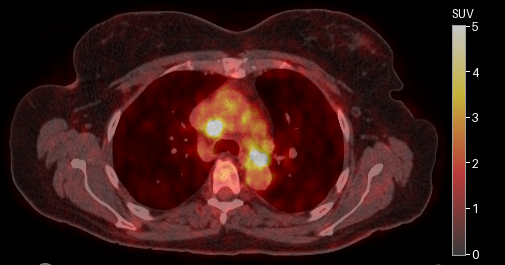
[18F]FDG PET/CT, axial view; PET fused with CT.
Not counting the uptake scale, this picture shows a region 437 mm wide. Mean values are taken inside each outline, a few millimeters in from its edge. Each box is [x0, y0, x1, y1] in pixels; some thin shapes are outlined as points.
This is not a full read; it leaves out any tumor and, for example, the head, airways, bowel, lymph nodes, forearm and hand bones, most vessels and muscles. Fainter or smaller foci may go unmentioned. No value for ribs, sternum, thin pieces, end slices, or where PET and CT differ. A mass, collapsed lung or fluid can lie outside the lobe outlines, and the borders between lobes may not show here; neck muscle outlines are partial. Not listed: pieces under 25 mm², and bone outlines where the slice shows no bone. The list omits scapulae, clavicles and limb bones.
The slice passes through the chest.
| Structure | Location | Uptake |
|---|---|---|
| left lower lobe | [260, 187, 316, 212] | - |
| left upper lobe | [257, 70, 342, 203] | SUVmean about 0.8 |
| right upper lobe | [114, 72, 222, 208] | SUVmean about 0.7 |
| aorta | [214, 90, 251, 132] and [245, 161, 271, 189] | SUVmean about 2.5 |
| left deep back muscles | [229, 207, 261, 228] | SUVmean about 0.7 |
| right deep back muscles | [186, 206, 219, 228] | SUVmean about 0.9 |
| sternum | [220, 58, 246, 77] | - |
| vertebrae (parts of two levels) | [214, 161, 239, 194] and [208, 198, 242, 211] and [220, 213, 225, 222] | SUVmean about 2.2 |
| right ribs | [162, 64, 184, 75] and [108, 112, 119, 140] and [106, 167, 118, 188] and [128, 204, 151, 219] | - |
| left ribs | [280, 63, 291, 68] and [339, 110, 348, 140] and [337, 169, 347, 192] and [308, 203, 332, 220] | - |
A focus of increased uptake lies in the chest, near the midline, next to the aorta, at [206, 120, 222, 136]; peak over SUV 5, where the scale ends. There is a focus of increased uptake in the chest, left of the midline, next to the aorta and the left upper lobe (peak over SUV 5, where the scale ends), at [249, 148, 267, 165].